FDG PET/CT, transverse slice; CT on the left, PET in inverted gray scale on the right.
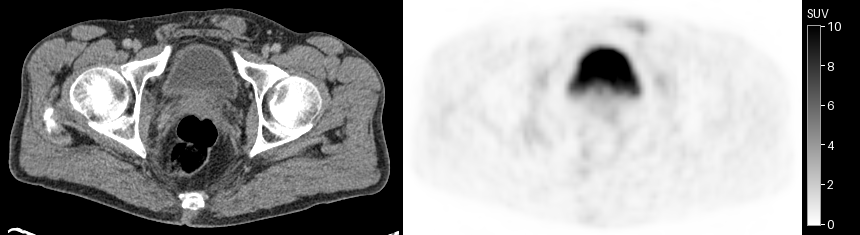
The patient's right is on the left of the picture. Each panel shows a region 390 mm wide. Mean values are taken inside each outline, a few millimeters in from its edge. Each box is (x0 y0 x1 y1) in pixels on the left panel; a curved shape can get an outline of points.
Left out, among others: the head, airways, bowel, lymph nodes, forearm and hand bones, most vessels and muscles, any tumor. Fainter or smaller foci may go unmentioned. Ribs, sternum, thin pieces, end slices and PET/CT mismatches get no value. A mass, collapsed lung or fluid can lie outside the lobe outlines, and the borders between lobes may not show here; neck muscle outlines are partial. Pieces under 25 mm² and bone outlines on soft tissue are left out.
Pelvis.
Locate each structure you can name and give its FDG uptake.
Urinary bladder (162 44 237 101): peak above SUV 10, the top of the scale. The left femoral artery is at (272 43 280 52). The right femoral artery is at (122 39 131 47). The left femoral vein is at (261 45 271 56). Right femoral vein: (132 40 140 50). The left gluteus maximus is at (218 146 372 213), SUVmean 0.6. Right gluteus maximus, (25 137 168 209), SUVmean 0.5. Left gluteus medius (324 106 365 153): SUVmean 0.8. Right gluteus medius at (32 91 54 136). The left gluteus minimus is at (315 91 345 138), SUVmean 0.8. Left iliopsoas (276 46 323 70): SUVmean 0.8. Right iliopsoas, (85 40 118 59), SUVmean 0.8. Left ilium, acetabulum and superior pubic ramus, outline 233,51 247,62 274,65 285,73 277,85 278,81 266,89 263,101 267,106 271,103 279,119 309,125 306,132 250,156 258,136 258,105 252,83 238,72, SUVmean 1.1. Right hip bone around the acetabulum outline 166,46 171,46 171,52 163,72 149,79 141,91 138,138 145,149 141,156 117,139 98,132 92,123 111,119 122,111 126,113 132,105 135,91 132,83 122,75 121,66 151,59: SUVmean 1.5. The coccyx or lowest sacrum is at (182 193 203 209). The left femur is at (270 76 321 128), SUVmean 0.5. Right femur (70 67 128 124) and (45 109 53 127): SUVmean 0.5.